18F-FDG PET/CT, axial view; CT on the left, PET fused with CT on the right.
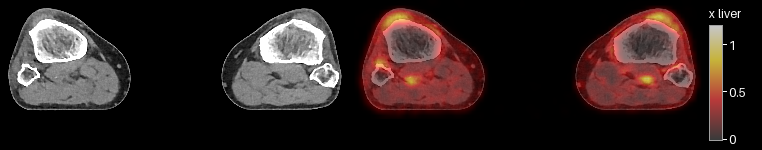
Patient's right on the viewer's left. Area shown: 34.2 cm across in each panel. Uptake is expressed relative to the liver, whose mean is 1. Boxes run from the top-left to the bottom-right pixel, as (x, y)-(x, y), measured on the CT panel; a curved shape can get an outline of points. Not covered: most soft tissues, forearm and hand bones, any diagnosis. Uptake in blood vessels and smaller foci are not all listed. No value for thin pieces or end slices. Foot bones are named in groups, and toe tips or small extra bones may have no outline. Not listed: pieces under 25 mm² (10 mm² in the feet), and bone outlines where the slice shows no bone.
The slice passes through the lower legs.
[{"structure": "left fibula", "location": "(310, 63)-(339, 85)", "uptake": "about 0.1 x liver"}, {"structure": "right fibula", "location": "(17, 63)-(39, 84)", "uptake": "about 0.2 x liver"}, {"structure": "left tibia", "location": "(260, 19)-(325, 64)", "uptake": "about 0.1 x liver"}, {"structure": "right tibia", "location": "(29, 17)-(87, 62)", "uptake": "about 0.1 x liver"}]